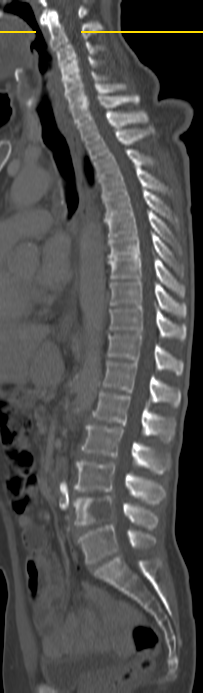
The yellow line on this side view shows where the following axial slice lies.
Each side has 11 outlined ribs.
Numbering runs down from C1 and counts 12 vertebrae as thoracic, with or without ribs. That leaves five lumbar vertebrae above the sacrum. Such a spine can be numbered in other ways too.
Level: C2.
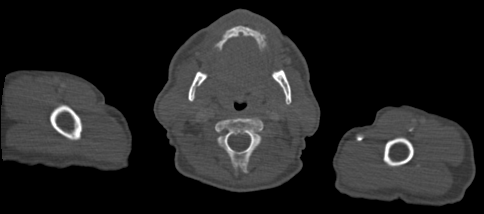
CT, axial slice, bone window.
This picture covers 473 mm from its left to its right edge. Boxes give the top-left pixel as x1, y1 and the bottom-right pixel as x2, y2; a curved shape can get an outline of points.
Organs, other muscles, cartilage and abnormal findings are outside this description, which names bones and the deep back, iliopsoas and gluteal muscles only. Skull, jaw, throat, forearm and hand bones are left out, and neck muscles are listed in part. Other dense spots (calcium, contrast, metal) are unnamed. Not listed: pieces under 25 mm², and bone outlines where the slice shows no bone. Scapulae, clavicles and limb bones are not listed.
The C2 vertebra is at x1=215 y1=119 x2=263 y2=172.